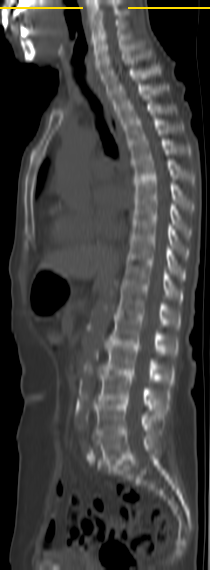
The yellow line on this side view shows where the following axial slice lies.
The line crosses the C2 vertebral body.
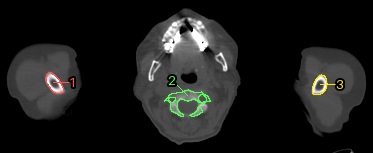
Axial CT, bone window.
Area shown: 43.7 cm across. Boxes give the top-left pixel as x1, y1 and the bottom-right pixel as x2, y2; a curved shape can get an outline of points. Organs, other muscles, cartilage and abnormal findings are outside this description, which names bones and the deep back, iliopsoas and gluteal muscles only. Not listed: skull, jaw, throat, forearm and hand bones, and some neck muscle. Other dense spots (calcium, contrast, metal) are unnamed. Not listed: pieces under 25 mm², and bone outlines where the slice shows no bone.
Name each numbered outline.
1: right humerus
2: C2 vertebra
3: left humerus
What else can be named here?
Part of C3: x1=200 y1=103 x2=206 y2=111